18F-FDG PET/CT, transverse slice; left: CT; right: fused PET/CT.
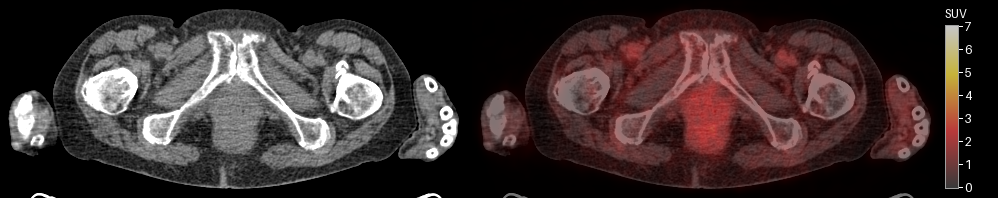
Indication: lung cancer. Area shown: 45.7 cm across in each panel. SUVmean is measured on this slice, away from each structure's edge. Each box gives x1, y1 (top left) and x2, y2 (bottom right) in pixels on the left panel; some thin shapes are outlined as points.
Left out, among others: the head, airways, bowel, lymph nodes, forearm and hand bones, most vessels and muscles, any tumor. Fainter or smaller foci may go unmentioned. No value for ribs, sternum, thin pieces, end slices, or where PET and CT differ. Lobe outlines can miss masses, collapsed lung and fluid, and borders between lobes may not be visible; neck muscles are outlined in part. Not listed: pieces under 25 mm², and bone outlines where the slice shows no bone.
Pelvic level.
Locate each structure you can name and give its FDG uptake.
Anatomy and uptake:
- Left gluteus maximus: outline 363,126 372,127 372,138 330,162 271,168 263,160 265,153 274,147 321,152; SUVmean 0.8
- Right gluteus maximus: outline 94,113 112,119 143,143 156,147 187,146 198,155 189,163 165,163 109,145 100,140 89,126 89,116; SUVmean 0.7
- Left iliopsoas: x1=325 y1=66 x2=338 y2=80
- Right iliopsoas: x1=131 y1=59 x2=147 y2=72
- Left ischium and pubic bone: outline 248,33 264,36 264,40 255,44 255,55 265,83 296,115 326,122 329,134 318,148 300,145 296,127 237,74 237,46; SUVmean 0.9
- Right ischium and pubic bone: outline 210,32 224,32 235,42 235,72 229,80 220,81 212,91 179,115 170,130 169,142 149,142 143,135 145,118 181,109 210,74 213,61 213,46 208,40; SUVmean 1.0
- Left femur: x1=330 y1=71 x2=382 y2=119; SUVmean 0.7
- Right femur: x1=83 y1=68 x2=137 y2=114; SUVmean 0.6